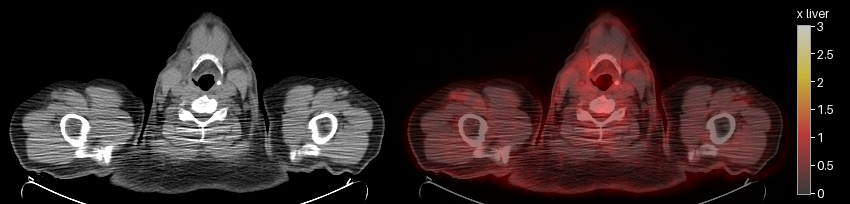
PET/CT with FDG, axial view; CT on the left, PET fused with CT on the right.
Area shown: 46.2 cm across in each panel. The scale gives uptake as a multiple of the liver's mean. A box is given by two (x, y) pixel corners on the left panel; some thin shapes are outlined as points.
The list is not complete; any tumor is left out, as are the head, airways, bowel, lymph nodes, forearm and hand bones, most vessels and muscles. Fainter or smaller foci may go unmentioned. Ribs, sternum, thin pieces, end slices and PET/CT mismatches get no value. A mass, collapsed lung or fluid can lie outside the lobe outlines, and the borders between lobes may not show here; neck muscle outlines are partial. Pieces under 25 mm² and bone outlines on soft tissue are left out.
Level of the middle cervical spine.
On this slice:
- Left deep back muscles (part): (212, 132)-(216, 137)
- Right clavicle: (101, 147)-(111, 161)
- Left humerus: (309, 112)-(337, 143); mean uptake 0.2 times the liver's
- Right humerus: (60, 113)-(88, 148); mean uptake 0.3 times the liver's
- Left scapula: (306, 144)-(318, 153)
- Right scapula: (76, 147)-(101, 158)
- Cervical vertebrae (parts of two levels): (192, 97)-(214, 111) and (211, 102)-(215, 111) and outline (223, 108) (226, 109) (223, 119) (214, 119) (203, 126) (192, 119) (181, 119) (179, 116) (179, 110) (183, 109) (189, 112) (197, 121) (204, 123) and (199, 127)-(205, 137)